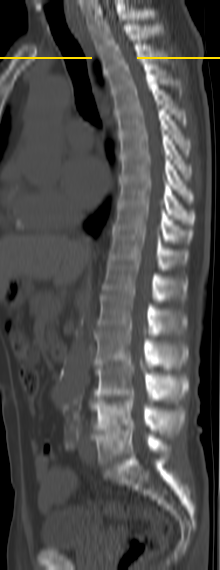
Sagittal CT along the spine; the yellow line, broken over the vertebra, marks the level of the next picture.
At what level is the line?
The slice is at T3.
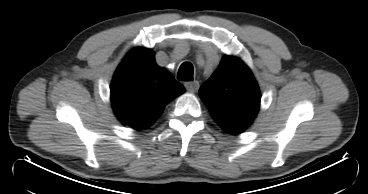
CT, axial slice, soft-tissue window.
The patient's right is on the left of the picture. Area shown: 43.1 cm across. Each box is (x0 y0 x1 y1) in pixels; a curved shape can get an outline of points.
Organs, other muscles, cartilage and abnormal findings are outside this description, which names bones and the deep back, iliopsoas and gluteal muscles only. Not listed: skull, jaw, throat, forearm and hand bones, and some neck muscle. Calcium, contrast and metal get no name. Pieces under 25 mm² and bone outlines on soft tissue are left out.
T3 vertebra at (174 94 200 116) and outline 172,121 185,127 194,124 202,125 202,128 190,136 183,155 180,153 183,140 179,131 170,126. Part of T4: (158 130 169 139). Left 1st rib at (238 49 251 66). Left 2nd rib: (261 92 270 109). Left 3rd rib at (239 133 254 142). Right 2nd rib at (100 81 109 102). The right 3rd rib is at (115 127 132 138). Sternum: (161 20 214 41). Left scapula: outline 301,100 312,104 313,115 297,125 293,137 283,151 281,164 273,165 279,150 277,142 261,144 239,153 249,143 276,133 284,125 294,104. The right scapula is at outline 63,101 78,111 88,128 112,134 128,143 131,148 122,146 112,138 98,138 92,144 96,165 88,164 85,146 73,126 57,118 56,108. Left deep back muscles: (190 134 213 158). Right deep back muscles: (156 133 180 156).